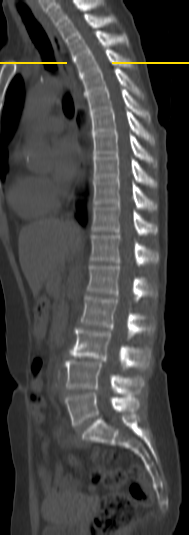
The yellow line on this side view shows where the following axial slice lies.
The slice is at T4.
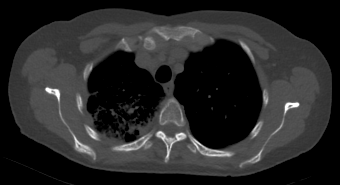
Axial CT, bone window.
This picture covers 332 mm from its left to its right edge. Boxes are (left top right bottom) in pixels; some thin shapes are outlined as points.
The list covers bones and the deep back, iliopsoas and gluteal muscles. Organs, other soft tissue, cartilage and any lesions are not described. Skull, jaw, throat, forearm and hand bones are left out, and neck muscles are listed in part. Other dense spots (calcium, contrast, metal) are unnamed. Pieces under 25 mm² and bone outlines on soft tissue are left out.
Structures:
- T4: (159 99 183 125) and (156 132 185 161)
- Left rib 2: (241 42 253 63)
- Left rib 3: (263 91 267 106)
- Left rib 4: (249 122 261 138)
- Left rib 5: outline 185,129 204,147 231,154 209,156 199,152 187,137
- Right rib 1: (115 39 130 51)
- Right rib 2: (84 65 91 80)
- Right rib 3: (77 96 82 113)
- Right rib 4: (86 127 100 140)
- Right rib 5: (114 130 154 150)
- Sternum: (151 27 196 39)
- Right clavicle: (143 36 156 49)
- Left scapula: outline 286,102 297,102 298,106 286,112 281,127 267,141 260,158 255,162 241,165 242,161 259,151 279,126
- Right scapula: outline 47,87 59,90 63,119 81,142 93,148 95,157 74,147 72,135 59,114 58,101 45,90
- Left paraspinal muscles: (173 143 194 160)
- Right paraspinal muscles: (143 141 164 158)